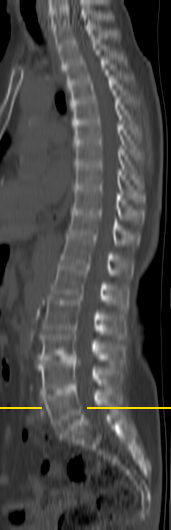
Sagittal CT along the spine; the yellow line, broken over the vertebra, marks the level of the next picture.
Level: L5.
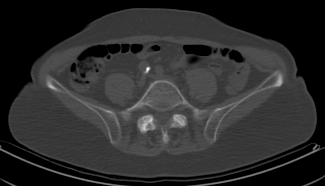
Axial CT, bone window.
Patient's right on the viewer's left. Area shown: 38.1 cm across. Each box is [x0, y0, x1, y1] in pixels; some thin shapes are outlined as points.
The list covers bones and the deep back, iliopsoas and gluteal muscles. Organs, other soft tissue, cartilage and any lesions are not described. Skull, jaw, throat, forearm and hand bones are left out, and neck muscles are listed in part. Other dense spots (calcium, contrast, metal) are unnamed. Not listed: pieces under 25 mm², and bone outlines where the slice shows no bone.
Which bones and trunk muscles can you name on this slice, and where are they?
L5 vertebra: [126, 81, 197, 115] and [162, 117, 182, 142] and [143, 119, 154, 131]. Left ilium: outline 276,71 282,75 279,86 260,91 238,104 222,118 214,141 205,137 205,126 215,109 242,99. Right ilium at outline 49,78 84,101 113,112 120,137 111,142 102,119 77,100 48,87 45,80. The sacrum is at [195, 111, 206, 118] and [120, 112, 128, 118]. Left deep back muscles at [171, 130, 203, 153]. Right deep back muscles at [122, 129, 159, 155]. Left gluteus medius at outline 266,90 270,90 271,95 263,104 229,126 221,128 223,120 233,110. The right gluteus medius is at outline 56,94 65,95 90,110 101,120 104,129 100,130 67,108 56,99. Left psoas at [186, 69, 214, 100]. Left iliacus: [216, 97, 237, 106]. The right psoas is at [105, 74, 134, 102]. The right iliacus is at [84, 98, 102, 105].